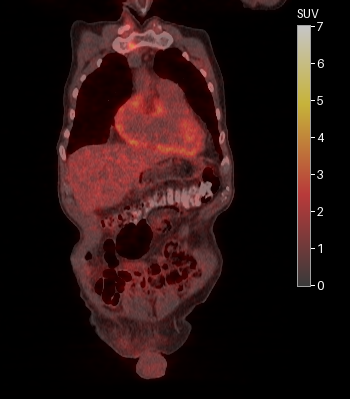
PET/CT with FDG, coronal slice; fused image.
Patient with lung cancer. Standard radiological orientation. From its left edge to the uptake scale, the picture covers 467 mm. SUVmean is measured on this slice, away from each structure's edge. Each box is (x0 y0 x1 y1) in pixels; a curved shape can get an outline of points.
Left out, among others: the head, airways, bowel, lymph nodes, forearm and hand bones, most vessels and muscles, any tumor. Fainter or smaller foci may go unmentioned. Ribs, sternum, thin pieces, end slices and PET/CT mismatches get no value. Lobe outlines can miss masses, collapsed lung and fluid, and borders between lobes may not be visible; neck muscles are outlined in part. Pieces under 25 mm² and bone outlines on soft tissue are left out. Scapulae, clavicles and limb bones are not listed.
The plane lies in the front part of the trunk.
Liver (67 144 169 214): SUVmean 1.7. Right middle lobe (67 103 122 151): SUVmean 0.6, well below the liver. Left upper lobe, outline 170,49 179,51 183,59 199,71 204,79 216,118 220,151 214,143 212,133 201,116 193,110 181,86 176,81 159,76 155,70 156,52 169,51, SUVmean 0.5, well below the liver. Right upper lobe (76 54 130 110): SUVmean 0.5, well below the liver. Stomach (134 155 204 190): SUVmean 0.9, below the liver. Myocardium (173 114 204 143): SUVmean 2.3, above the liver. The right atrium is at (115 97 143 141), SUVmean 1.9, similar to the liver. Left ventricle: (191 129 200 143). Right ventricle, (142 90 188 147), SUVmean 1.6, similar to the liver. Aorta at (135 71 148 96). The pulmonary artery is at (156 81 176 89). The sternum is at (124 28 158 51). Right ribs at (112 41 119 50) and (97 60 101 66) and (80 75 84 81) and (73 88 77 96) and (70 111 74 119) and (64 129 68 138) and (60 146 64 158). The left ribs are at (167 36 171 42) and (183 52 187 59) and (201 69 204 76) and (208 82 212 91) and (216 111 218 119) and (219 133 223 143) and (221 155 228 164).